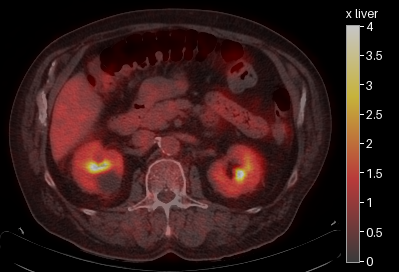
PET/CT with FDG, transverse slice; fused image.
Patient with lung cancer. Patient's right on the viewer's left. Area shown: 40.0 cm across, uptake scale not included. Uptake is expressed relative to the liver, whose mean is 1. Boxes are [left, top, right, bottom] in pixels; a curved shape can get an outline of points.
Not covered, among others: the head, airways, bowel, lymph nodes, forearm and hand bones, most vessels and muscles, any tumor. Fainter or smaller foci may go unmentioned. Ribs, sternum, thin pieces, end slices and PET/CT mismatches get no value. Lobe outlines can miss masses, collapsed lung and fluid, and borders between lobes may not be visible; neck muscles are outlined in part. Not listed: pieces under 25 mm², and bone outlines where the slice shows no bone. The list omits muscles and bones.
Abdomen.
Left adrenal at [204, 133, 211, 136]. Gallbladder at [88, 59, 104, 79]. Left kidney, [207, 144, 260, 197], about 1.5 x liver. Right kidney [73, 142, 123, 192]: about 1.2 x liver. Liver [49, 71, 102, 161]: here 1.0 times the whole liver's mean. Pancreas [142, 98, 202, 128]: about 0.8 x liver. Stomach with its contents [140, 70, 187, 100]: about 0.6 x liver. The aorta is at [160, 135, 179, 154], about 0.8 x liver. IVC, [131, 130, 154, 145], about 0.8 x liver. The portal or splenic vein is at [169, 111, 183, 118].
Increased uptake in or close to the left kidney lies at [235, 160, 251, 182]; peak above the display maximum of 4 x liver. Increased uptake in or close to the right kidney lies at [85, 159, 111, 173]; peak above the display maximum of 4 x liver.